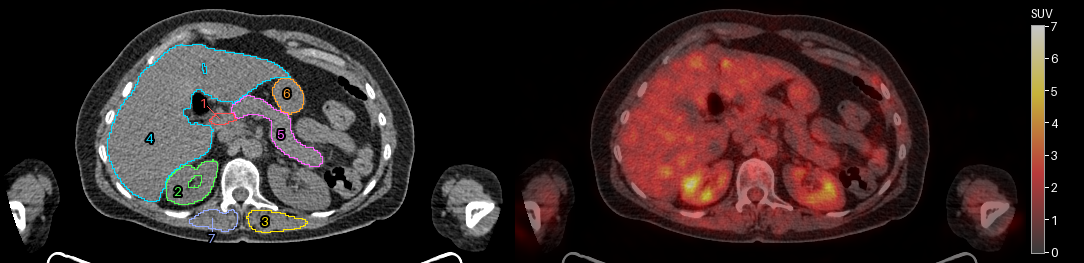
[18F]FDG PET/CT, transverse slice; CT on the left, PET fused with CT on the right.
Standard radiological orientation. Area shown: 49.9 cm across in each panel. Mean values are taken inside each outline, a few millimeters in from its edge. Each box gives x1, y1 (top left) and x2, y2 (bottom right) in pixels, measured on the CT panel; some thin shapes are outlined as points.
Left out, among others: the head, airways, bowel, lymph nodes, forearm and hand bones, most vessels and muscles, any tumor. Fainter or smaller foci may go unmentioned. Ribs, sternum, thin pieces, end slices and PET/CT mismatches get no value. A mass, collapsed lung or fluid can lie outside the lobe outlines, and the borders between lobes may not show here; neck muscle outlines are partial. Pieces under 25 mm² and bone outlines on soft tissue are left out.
Abdomen.
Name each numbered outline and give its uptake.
1: portal and splenic vein
2: right kidney, SUVmean about 3.5
3: left deep back muscles, SUVmean about 1.1
4: liver, SUVmean about 2.1
5: pancreas, SUVmean about 1.6
6: stomach, SUVmean about 2.0
7: right deep back muscles, SUVmean about 1.5
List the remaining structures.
Left kidney: x1=268 y1=164 x2=330 y2=209; SUVmean about 2.8
Aorta: x1=241 y1=138 x2=262 y2=157; SUVmean about 2.1
Inferior vena cava: x1=217 y1=127 x2=236 y2=141
Left humerus: x1=466 y1=201 x2=493 y2=227; SUVmean about 0.8
Right humerus: x1=10 y1=201 x2=25 y2=230; SUVmean about 0.8
Vertebra: x1=221 y1=158 x2=276 y2=211; SUVmean about 1.7
Right ribs: x1=123 y1=82 x2=131 y2=95 and x1=106 y1=110 x2=113 y2=121 and x1=100 y1=145 x2=105 y2=160 and x1=117 y1=182 x2=130 y2=197 and x1=164 y1=212 x2=188 y2=217
Left ribs: x1=366 y1=82 x2=374 y2=97 and x1=378 y1=113 x2=385 y2=123 and x1=385 y1=144 x2=390 y2=158 and x1=365 y1=181 x2=374 y2=194 and x1=314 y1=210 x2=334 y2=215
Increased uptake in or close to the left kidney lies at x1=310 y1=183 x2=318 y2=194; peak SUV 5.1 in this picture. Increased uptake in or close to the right kidney lies at x1=168 y1=176 x2=183 y2=193 and x1=186 y1=190 x2=195 y2=200; highest among them: peak SUV 6.3 in this picture.